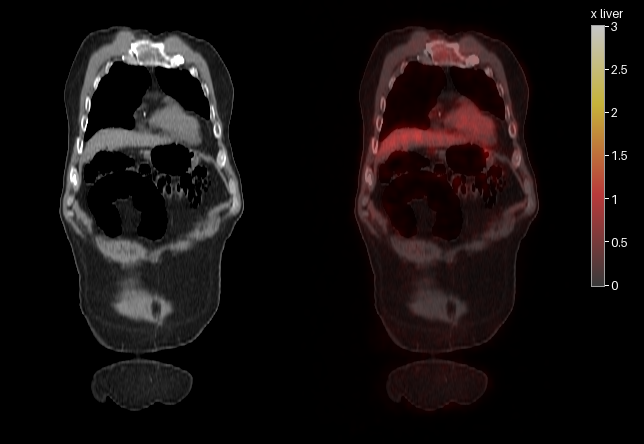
[18F]FDG PET/CT, coronal reformat; left: CT; right: fused PET/CT.
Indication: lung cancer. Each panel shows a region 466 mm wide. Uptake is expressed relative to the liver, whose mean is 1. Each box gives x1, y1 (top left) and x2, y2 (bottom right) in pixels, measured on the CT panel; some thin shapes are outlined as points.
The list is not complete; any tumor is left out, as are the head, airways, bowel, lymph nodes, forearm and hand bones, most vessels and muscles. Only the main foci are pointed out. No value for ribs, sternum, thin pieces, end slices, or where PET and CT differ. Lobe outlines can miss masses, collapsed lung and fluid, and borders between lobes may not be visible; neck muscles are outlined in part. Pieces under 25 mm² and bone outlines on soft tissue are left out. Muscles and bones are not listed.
The plane lies in the front part of the trunk.
Anatomy and uptake:
- Liver: x1=81 y1=128 x2=171 y2=162; mean uptake on this slice 0.8 times the whole liver's mean
- Right middle lobe: x1=85 y1=97 x2=138 y2=137; mean uptake 0.2 times the liver's
- Left upper lobe: x1=155 y1=69 x2=209 y2=118; mean uptake 0.1 times the liver's
- Right upper lobe: x1=94 y1=63 x2=150 y2=102; mean uptake 0.1 times the liver's
- Stomach: x1=144 y1=141 x2=198 y2=174; mean uptake 0.2 times the liver's
- Right ventricle: x1=150 y1=100 x2=198 y2=140; mean uptake 0.7 times the liver's